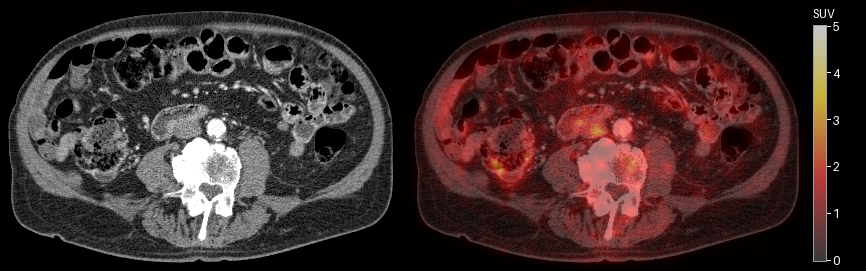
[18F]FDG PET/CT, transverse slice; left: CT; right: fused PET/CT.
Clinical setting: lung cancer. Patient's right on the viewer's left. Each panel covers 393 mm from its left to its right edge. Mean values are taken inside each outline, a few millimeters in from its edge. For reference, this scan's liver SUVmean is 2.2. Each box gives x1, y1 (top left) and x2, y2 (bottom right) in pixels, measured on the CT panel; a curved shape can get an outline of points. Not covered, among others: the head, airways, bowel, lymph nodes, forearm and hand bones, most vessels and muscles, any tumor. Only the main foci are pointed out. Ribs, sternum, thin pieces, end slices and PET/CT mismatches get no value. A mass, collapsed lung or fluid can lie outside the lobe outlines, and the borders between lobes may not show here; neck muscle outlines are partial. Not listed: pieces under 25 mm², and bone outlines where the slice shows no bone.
Abdominal level.
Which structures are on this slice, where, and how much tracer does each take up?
Aorta, x1=207 y1=119 x2=225 y2=135, SUVmean 1.8, below the liver. Inferior vena cava, x1=175 y1=121 x2=200 y2=138, SUVmean 2.3, similar to the liver. Left deep back muscles, x1=212 y1=208 x2=265 y2=244, SUVmean 1.0. Right deep back muscles, x1=143 y1=205 x2=197 y2=244, SUVmean 0.8. Left psoas, x1=239 y1=141 x2=268 y2=193, SUVmean 1.0. The right psoas is at x1=138 y1=147 x2=172 y2=190, SUVmean 0.8. Vertebrae (parts of two levels), x1=164 y1=139 x2=240 y2=240 and x1=190 y1=201 x2=203 y2=215 and x1=216 y1=202 x2=225 y2=215, SUVmean 1.4.